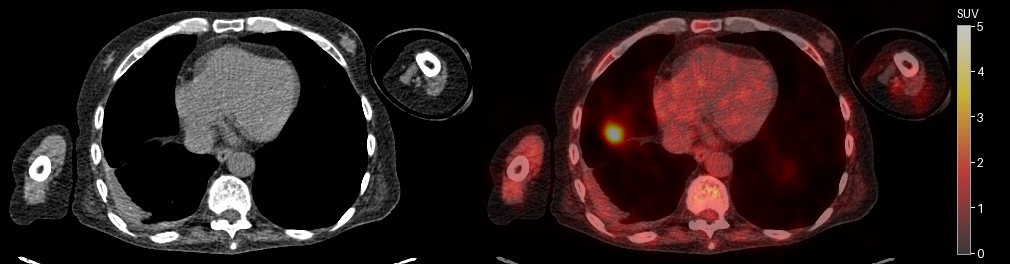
PET/CT with FDG, axial slice; CT on the left, PET fused with CT on the right.
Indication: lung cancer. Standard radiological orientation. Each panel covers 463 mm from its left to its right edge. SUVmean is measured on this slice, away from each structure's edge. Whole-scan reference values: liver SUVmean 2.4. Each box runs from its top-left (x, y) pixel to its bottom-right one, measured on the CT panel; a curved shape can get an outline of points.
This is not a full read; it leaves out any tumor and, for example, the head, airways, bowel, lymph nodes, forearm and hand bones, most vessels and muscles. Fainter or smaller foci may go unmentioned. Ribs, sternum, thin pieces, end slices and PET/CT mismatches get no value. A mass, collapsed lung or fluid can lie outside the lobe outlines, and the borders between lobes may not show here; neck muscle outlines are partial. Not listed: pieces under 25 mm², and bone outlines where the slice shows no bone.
The slice passes through the chest.
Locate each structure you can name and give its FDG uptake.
Outlined structures:
Left lower lobe: (253, 108) to (366, 229); SUVmean 0.3, well below the liver
Right lower lobe: (109, 142) to (216, 226); SUVmean 0.4, well below the liver
Right middle lobe: (102, 36) to (195, 162); SUVmean 0.4, well below the liver
Left upper lobe: outline (271, 33) (301, 34) (329, 54) (346, 73) (361, 109) (343, 107) (293, 122) (305, 92) (294, 60) (273, 42) (245, 39) (253, 34); SUVmean 0.2, well below the liver
Myocardium: outline (271, 59) (289, 60) (295, 65) (301, 76) (301, 95) (289, 121) (276, 135) (254, 139) (234, 125) (231, 103) (246, 79); SUVmean 1.0, below the liver
Right atrium: (174, 80) to (222, 138); SUVmean 1.5, below the liver
Left ventricle: (242, 65) to (293, 129); SUVmean 1.3, below the liver
Right ventricle: (196, 46) to (270, 112); SUVmean 1.3, below the liver
Aorta: (226, 151) to (255, 176); SUVmean 1.4, below the liver
Inferior vena cava: (183, 131) to (213, 153); SUVmean 1.4, below the liver
Left deep back muscles: (237, 230) to (278, 244); SUVmean 1.0
Right deep back muscles: (183, 228) to (227, 246); SUVmean 1.0
Left humerus: (416, 52) to (440, 76); SUVmean 0.9
Right humerus: (29, 155) to (50, 181); SUVmean 1.1
Sternum: (211, 19) to (244, 32)
Vertebra: (208, 176) to (250, 213) and (211, 220) to (250, 236); SUVmean 2.0
Right ribs: outline (157, 34) (159, 34) (159, 38) (152, 45) (147, 42) (143, 44) (136, 51) (141, 56) (129, 65) (121, 75) (114, 78) (123, 60) (137, 46) (141, 46) (146, 40) and (96, 106) to (102, 127) and (91, 143) to (99, 162) and (97, 179) to (105, 201) and (108, 213) to (133, 235) and (150, 233) to (176, 241)
Left ribs: outline (302, 31) (318, 34) (327, 40) (338, 51) (344, 64) (340, 64) (330, 53) (322, 49) and (362, 96) to (370, 118) and (368, 134) to (373, 153) and (362, 173) to (369, 193) and (333, 208) to (353, 229) and (286, 230) to (312, 238)
A focus of increased uptake lies in the right lung field, in or next to the right middle lobe, at (129, 128) to (141, 140); peak above SUV 5, the top of the scale.